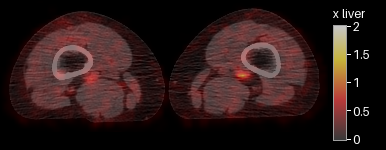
18F-FDG PET/CT, axial slice; PET fused with CT.
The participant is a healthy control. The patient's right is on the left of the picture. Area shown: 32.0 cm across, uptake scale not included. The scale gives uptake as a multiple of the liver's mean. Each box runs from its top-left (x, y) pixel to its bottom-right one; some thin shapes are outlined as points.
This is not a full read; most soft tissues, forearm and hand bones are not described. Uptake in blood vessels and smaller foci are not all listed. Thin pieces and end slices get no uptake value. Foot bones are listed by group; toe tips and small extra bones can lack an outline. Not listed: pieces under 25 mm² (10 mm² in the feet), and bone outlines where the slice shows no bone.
Thighs.
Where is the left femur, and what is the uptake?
At (241, 42) to (280, 77); about 0.1 x liver.
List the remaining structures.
Right femur: (52, 45) to (92, 80); about 0.1 x liver